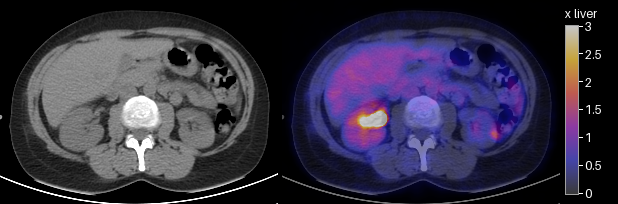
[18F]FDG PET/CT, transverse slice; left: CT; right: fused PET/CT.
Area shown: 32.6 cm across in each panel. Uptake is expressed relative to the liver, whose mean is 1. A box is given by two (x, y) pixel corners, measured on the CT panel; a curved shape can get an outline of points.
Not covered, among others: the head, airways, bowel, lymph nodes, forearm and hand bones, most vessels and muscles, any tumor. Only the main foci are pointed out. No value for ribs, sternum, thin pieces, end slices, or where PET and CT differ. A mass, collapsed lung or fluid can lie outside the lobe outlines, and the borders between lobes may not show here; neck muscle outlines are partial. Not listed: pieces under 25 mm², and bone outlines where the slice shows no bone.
Abdomen.
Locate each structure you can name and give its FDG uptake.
Gallbladder at (121, 55)-(131, 67). The left kidney is at (177, 109)-(214, 148). Right kidney (59, 108)-(103, 150): about 1.5 x liver. The liver is at (42, 38)-(173, 127), mean uptake on this slice 1.0 times the whole liver's mean. The pancreas is at (124, 64)-(157, 85), about 0.7 x liver. Stomach with its contents, (163, 46)-(198, 75) and (146, 55)-(159, 62), about 0.6 x liver. Aorta at (144, 83)-(155, 95). IVC: (119, 86)-(136, 98). The left paraspinal muscles are at (146, 145)-(190, 177), about 0.2 x liver. Right paraspinal muscles, (91, 147)-(136, 176), about 0.3 x liver. The left psoas muscle is at (160, 104)-(172, 135), about 0.2 x liver. Right psoas muscle (108, 107)-(120, 137): about 0.3 x liver. Vertebrae (parts of two levels): (124, 96)-(157, 124) and outline (131, 138) (136, 141) (139, 147) (146, 139) (150, 142) (151, 146) (146, 147) (142, 153) (144, 167) (142, 170) (139, 169) (139, 157) (136, 150) (128, 146).
On PET there is increased uptake at (75, 110)-(105, 128), in or next to the right kidney (peak above the display maximum of 3 x liver).